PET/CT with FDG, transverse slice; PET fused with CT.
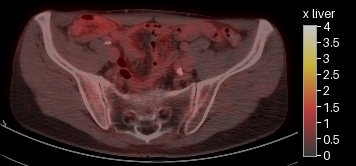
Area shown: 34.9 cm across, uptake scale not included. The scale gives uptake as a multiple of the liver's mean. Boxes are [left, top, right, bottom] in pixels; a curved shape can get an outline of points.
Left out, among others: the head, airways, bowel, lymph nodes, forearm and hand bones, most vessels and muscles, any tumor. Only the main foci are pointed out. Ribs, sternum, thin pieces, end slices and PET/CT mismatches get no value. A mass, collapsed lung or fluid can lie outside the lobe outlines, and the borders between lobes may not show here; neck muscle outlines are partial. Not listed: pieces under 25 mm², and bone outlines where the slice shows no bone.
The slice passes through the pelvis.
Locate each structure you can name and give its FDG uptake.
Anatomy and uptake:
- Left iliac artery: [181, 43, 187, 50]
- Right iliac artery: [104, 37, 110, 44]
- Left iliac vein: [181, 58, 191, 72]
- Right iliac vein: [108, 47, 118, 61]
- Left deep back muscles: [159, 136, 175, 144]
- Right deep back muscles: [116, 133, 140, 144]
- Left gluteus maximus: outline 245,103 252,104 253,108 240,121 201,141 187,141 216,114; mean uptake 0.3 times the liver's
- Right gluteus maximus: outline 37,95 49,96 78,111 109,134 112,142 100,140 48,113 37,102; mean uptake 0.3 times the liver's
- Left gluteus medius: outline 274,45 279,47 282,59 273,85 261,94 240,97 213,111 214,102 227,83 240,74 262,66 269,59; mean uptake 0.3 times the liver's
- Right gluteus medius: [20, 42, 82, 106]; mean uptake 0.3 times the liver's
- Left gluteus minimus: [243, 49, 269, 72]
- Right gluteus minimus: outline 35,27 38,29 46,53 66,75 48,67 39,56 34,39
- Left iliopsoas: [184, 36, 254, 77]; mean uptake 0.3 times the liver's
- Right iliopsoas: [53, 32, 107, 72]; mean uptake 0.4 times the liver's
- Left ilium: outline 262,20 268,22 272,30 266,37 259,57 251,65 228,76 219,84 201,124 193,132 186,133 184,129 194,106 196,85 242,61 254,47; mean uptake 0.4 times the liver's
- Right ilium: outline 45,12 49,13 51,41 57,52 83,71 99,78 101,99 106,107 107,125 104,128 89,112 73,75 49,56 42,29 35,20 36,16; mean uptake 0.6 times the liver's
- Sacrum: [100, 79, 194, 141]; mean uptake 0.4 times the liver's